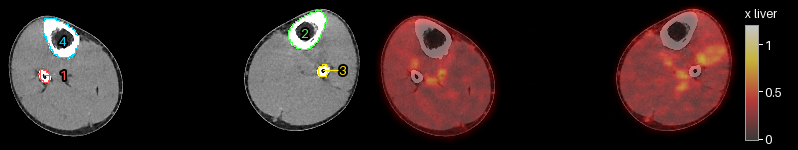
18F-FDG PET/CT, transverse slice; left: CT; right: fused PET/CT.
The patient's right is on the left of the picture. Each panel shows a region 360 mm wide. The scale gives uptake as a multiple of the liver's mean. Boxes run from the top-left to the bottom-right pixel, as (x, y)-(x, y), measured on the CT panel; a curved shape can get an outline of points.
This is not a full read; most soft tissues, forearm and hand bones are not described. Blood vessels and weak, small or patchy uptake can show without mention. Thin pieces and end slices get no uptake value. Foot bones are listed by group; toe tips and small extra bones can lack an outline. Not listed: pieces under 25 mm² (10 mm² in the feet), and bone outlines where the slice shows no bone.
Lower legs.
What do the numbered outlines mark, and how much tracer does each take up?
1: right fibula
2: left tibia, mean uptake 0.1 times the liver's
3: left fibula
4: right tibia, mean uptake 0.1 times the liver's